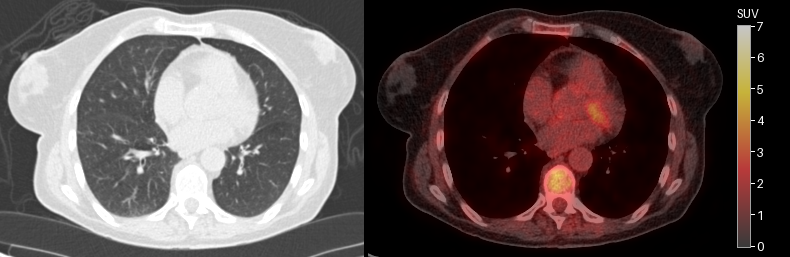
[18F]FDG PET/CT, axial slice (lung window); left: CT; right: fused PET/CT.
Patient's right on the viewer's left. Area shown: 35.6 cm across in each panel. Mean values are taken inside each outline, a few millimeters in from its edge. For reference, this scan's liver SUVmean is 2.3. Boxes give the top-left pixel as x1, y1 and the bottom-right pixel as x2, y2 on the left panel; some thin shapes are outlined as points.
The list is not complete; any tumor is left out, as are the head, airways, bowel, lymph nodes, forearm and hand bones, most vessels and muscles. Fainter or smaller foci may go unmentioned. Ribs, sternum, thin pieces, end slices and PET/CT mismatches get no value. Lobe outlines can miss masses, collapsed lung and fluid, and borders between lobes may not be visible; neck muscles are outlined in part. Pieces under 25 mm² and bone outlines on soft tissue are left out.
Chest.
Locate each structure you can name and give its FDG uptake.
[{"structure": "left lower lobe", "location": "x1=211 y1=122 x2=300 y2=216", "uptake": "SUVmean about 0.4, well below the liver"}, {"structure": "right lower lobe", "location": "x1=76 y1=117 x2=180 y2=218", "uptake": "SUVmean about 0.5, well below the liver"}, {"structure": "right middle lobe", "location": "x1=77 y1=34 x2=200 y2=125", "uptake": "SUVmean about 0.4, well below the liver"}, {"structure": "left upper lobe", "location": "outline 207,37 243,43 272,60 297,94 300,124 276,121 253,130 259,112 253,82 233,56 202,41", "uptake": "SUVmean about 0.4, well below the liver"}, {"structure": "myocardium", "location": "x1=219 y1=88 x2=256 y2=129", "uptake": "SUVmean about 1.7, below the liver"}, {"structure": "left atrium", "location": "x1=171 y1=116 x2=230 y2=149", "uptake": "SUVmean about 1.7, below the liver"}, {"structure": "right atrium", "location": "x1=154 y1=73 x2=184 y2=122", "uptake": "SUVmean about 1.6, below the liver"}, {"structure": "left ventricle", "location": "x1=214 y1=100 x2=223 y2=113"}, {"structure": "right ventricle", "location": "x1=193 y1=56 x2=238 y2=93", "uptake": "SUVmean about 1.4, below the liver"}, {"structure": "aorta", "location": "x1=185 y1=86 x2=212 y2=113 and x1=201 y1=148 x2=224 y2=172", "uptake": "SUVmean about 1.8, below the liver"}, {"structure": "left deep back muscles", "location": "x1=194 y1=217 x2=236 y2=236", "uptake": "SUVmean about 1.4"}, {"structure": "right deep back muscles", "location": "x1=148 y1=217 x2=186 y2=235", "uptake": "SUVmean about 1.0"}, {"structure": "left scapula", "location": "x1=299 y1=179 x2=312 y2=194"}, {"structure": "right scapula", "location": "x1=62 y1=186 x2=76 y2=200"}, {"structure": "sternum", "location": "x1=165 y1=22 x2=206 y2=34"}, {"structure": "vertebrae (parts of two levels)", "location": "x1=176 y1=166 x2=206 y2=213 and x1=181 y1=213 x2=196 y2=227", "uptake": "SUVmean about 3.5"}, {"structure": "right ribs", "location": "x1=70 y1=91 x2=79 y2=113 and x1=70 y1=131 x2=75 y2=150 and x1=74 y1=165 x2=84 y2=187 and x1=147 y1=195 x2=177 y2=220 and x1=94 y1=203 x2=118 y2=226"}, {"structure": "left ribs", "location": "x1=244 y1=37 x2=275 y2=59 and x1=299 y1=97 x2=307 y2=115 and x1=301 y1=133 x2=306 y2=150 and x1=291 y1=166 x2=300 y2=187 and x1=205 y1=198 x2=235 y2=222 and x1=257 y1=205 x2=280 y2=222"}]